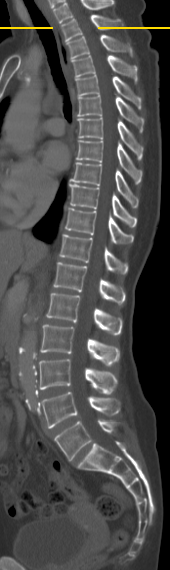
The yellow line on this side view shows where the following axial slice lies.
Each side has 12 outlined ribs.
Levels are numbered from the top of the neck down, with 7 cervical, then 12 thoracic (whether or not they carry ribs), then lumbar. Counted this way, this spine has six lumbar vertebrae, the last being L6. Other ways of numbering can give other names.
Level: T2.
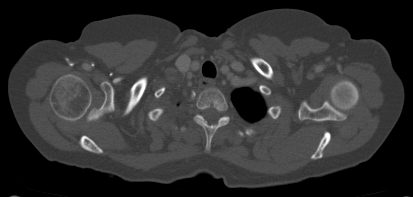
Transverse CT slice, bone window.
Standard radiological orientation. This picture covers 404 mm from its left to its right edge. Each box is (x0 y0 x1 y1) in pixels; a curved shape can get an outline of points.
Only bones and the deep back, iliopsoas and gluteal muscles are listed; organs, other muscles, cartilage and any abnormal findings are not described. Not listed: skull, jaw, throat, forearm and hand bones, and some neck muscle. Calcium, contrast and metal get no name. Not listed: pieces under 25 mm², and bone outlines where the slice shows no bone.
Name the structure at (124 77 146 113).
Right clavicle.
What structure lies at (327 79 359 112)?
Left humerus.
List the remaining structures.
Left scapula: (298 100 347 125) and (311 129 330 159)
Left deep back muscles: (214 128 239 148)
Right deep back muscles: (175 125 204 147)
Left 3rd rib: (245 128 253 134)
Right 1st rib: (155 88 165 97)
Left 1st rib: (258 86 270 94)
Part of T3: (220 117 228 120)
Left clavicle: (250 57 273 80)
Left 2nd rib: (268 106 279 117)
T2 vertebra: (195 89 227 110) and outline 194,117 204,120 208,125 216,125 218,120 228,120 227,124 221,125 214,131 208,151 205,150 205,129 198,124
Right humerus: (50 75 91 121)
Right scapula: (82 82 117 121) and (79 135 102 153)
Right 2nd rib: (149 109 162 120)